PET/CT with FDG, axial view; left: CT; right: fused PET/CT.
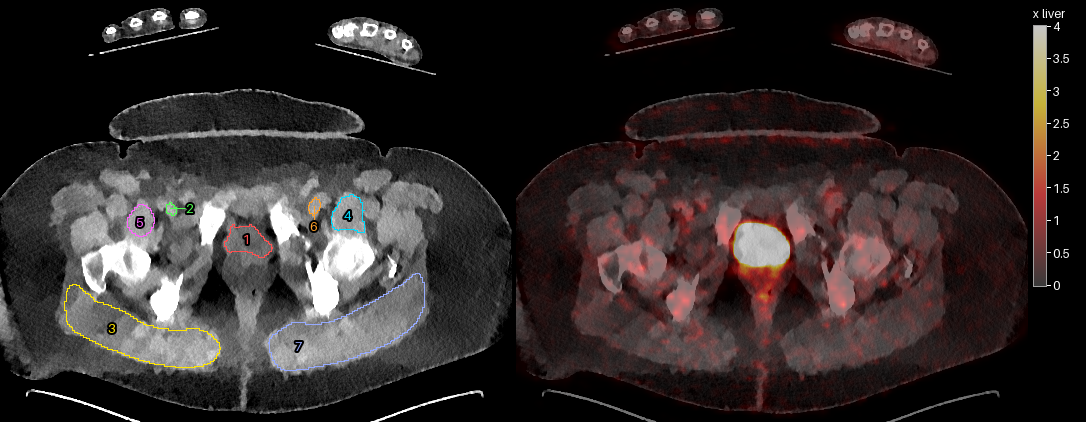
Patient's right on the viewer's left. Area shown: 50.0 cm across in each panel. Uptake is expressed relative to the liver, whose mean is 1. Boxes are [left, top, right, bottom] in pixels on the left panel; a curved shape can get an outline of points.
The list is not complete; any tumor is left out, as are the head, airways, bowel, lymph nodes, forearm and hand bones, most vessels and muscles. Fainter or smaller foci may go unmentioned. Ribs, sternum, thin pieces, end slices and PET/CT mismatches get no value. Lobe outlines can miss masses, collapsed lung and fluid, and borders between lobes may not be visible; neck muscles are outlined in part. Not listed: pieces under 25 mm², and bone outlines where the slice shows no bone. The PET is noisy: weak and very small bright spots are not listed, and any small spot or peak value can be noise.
Pelvis.
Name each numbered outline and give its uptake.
1: urinary bladder, peak above 4 times the liver's mean, the top of the scale
2: right femoral vein
3: right gluteus maximus, mean uptake 0.2 times the liver's
4: left iliopsoas, mean uptake 0.3 times the liver's
5: right iliopsoas, mean uptake 0.2 times the liver's
6: left femoral vein
7: left gluteus maximus, mean uptake 0.2 times the liver's
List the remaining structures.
Left femoral artery: [320, 196, 328, 206]
Right femoral artery: [157, 199, 165, 209]
Left ischium: [305, 261, 338, 315]; mean uptake 0.6 times the liver's
Left superior pubic ramus: [264, 201, 297, 242]; mean uptake 0.7 times the liver's
Right pubic bone: [199, 200, 229, 246]; mean uptake 0.6 times the liver's
Right ischium: [150, 276, 182, 321]; mean uptake 0.7 times the liver's
Left femur: [322, 233, 377, 278] and [387, 255, 398, 278]; mean uptake 0.5 times the liver's
Right femur: [81, 243, 149, 292]; mean uptake 0.4 times the liver's
Increased uptake in or close to the urinary bladder lies at [216, 222, 273, 275]; peak above 4 times the liver's mean, the top of the scale. The bladder's uptake reaches beyond its CT outline.